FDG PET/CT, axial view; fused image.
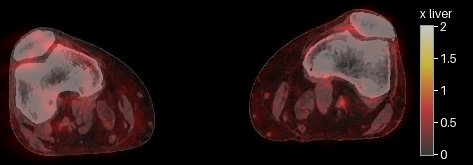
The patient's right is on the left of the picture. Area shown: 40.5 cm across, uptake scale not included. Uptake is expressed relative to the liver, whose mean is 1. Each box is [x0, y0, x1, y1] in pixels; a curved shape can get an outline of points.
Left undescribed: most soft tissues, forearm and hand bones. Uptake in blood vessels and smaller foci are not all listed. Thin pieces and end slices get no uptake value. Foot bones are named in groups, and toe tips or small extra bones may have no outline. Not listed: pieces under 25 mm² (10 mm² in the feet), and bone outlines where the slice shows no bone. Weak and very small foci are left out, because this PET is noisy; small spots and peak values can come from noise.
Knee region.
| Structure | Location | Uptake |
|---|---|---|
| left femur | [304, 30, 391, 98] | about 0.1 x liver |
| right femur | [16, 44, 102, 123] | about 0.2 x liver |
| left kneecap | [350, 12, 394, 39] | about 0.1 x liver |
| right kneecap | [14, 30, 53, 58] | about 0.3 x liver |